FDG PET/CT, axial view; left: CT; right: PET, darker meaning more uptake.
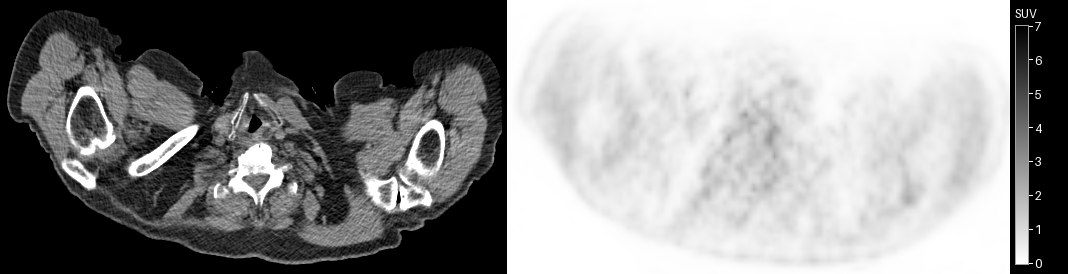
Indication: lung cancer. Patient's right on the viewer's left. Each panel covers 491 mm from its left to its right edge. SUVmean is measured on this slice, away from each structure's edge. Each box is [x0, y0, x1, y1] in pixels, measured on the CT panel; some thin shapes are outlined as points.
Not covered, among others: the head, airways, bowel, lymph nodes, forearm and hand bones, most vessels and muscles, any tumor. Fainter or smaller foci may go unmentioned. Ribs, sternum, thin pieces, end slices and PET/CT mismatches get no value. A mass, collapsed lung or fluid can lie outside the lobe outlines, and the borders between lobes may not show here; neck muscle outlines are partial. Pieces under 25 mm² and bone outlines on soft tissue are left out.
Level of the lower cervical spine.
[{"structure": "left deep back muscles (part)", "location": "[265, 190, 294, 223]", "uptake": "SUVmean 0.9"}, {"structure": "right deep back muscles (part)", "location": "[215, 193, 250, 223]", "uptake": "SUVmean 1.0"}, {"structure": "left clavicle", "location": "[363, 176, 397, 209]", "uptake": "SUVmean 0.8"}, {"structure": "right clavicle", "location": "outline 193,125 197,126 196,132 158,166 141,175 129,174 127,166 131,159 151,153", "uptake": "SUVmean 0.6"}, {"structure": "left humerus", "location": "[400, 120, 444, 181]", "uptake": "SUVmean 0.5"}, {"structure": "right humerus", "location": "[66, 85, 114, 157]", "uptake": "SUVmean 0.6"}, {"structure": "left scapula", "location": "[398, 177, 430, 209]", "uptake": "SUVmean 1.2"}, {"structure": "right scapula", "location": "[64, 156, 94, 189]", "uptake": "SUVmean 0.8"}, {"structure": "vertebrae (parts of three levels)", "location": "[242, 143, 269, 157] and [228, 154, 291, 204] and [214, 184, 227, 196] and [289, 184, 296, 192]", "uptake": "SUVmean 1.4"}]